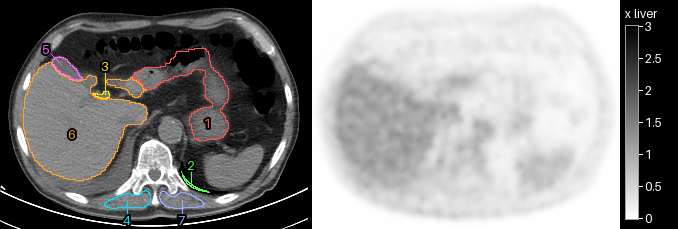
[18F]FDG PET/CT, transverse slice; CT on the left, PET in inverted gray scale on the right.
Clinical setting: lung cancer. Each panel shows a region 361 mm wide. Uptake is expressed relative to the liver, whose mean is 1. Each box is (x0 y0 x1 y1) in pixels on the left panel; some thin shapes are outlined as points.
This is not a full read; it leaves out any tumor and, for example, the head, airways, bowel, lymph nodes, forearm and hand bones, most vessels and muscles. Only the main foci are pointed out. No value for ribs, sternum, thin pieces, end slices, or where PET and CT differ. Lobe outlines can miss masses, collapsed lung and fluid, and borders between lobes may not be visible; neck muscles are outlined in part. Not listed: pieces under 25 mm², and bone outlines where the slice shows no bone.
The slice passes through the abdomen.
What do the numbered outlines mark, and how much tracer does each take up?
1: stomach, mean uptake 0.5 times the liver's
2: left lower lobe
3: portal and splenic vein
4: right deep back muscles, mean uptake 0.3 times the liver's
5: gallbladder, mean uptake 0.6 times the liver's
6: liver, here 1.1 times the whole liver's mean
7: left deep back muscles, mean uptake 0.3 times the liver's
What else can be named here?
Spleen: (205 145 263 189); mean uptake 0.7 times the liver's
Aorta: (159 117 182 143); mean uptake 0.8 times the liver's
Vertebrae (parts of two levels): (133 140 176 194) and (152 194 157 203); mean uptake 0.7 times the liver's
Right ribs: (23 73 29 89) and (17 127 27 154) and (116 170 137 194) and (66 193 87 203)
Left ribs: (269 48 273 53) and (285 85 291 103) and (270 141 284 167) and (172 169 187 189) and (215 194 237 203)